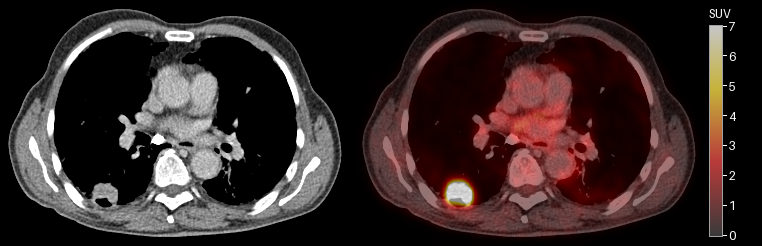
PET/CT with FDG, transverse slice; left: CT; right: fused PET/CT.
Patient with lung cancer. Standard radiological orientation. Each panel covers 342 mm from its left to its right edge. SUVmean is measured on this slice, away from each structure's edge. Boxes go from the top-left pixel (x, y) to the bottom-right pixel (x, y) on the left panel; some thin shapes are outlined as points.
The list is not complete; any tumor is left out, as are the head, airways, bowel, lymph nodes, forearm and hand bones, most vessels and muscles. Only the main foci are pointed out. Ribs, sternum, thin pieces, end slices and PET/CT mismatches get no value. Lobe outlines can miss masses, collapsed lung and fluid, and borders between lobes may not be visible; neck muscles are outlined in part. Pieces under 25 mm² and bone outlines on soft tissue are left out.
Thoracic level.
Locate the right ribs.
At (66, 33) to (102, 66) and (47, 112) to (54, 135) and (54, 155) to (60, 174) and (66, 185) to (83, 208).
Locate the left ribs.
At (275, 58) to (297, 104) and (297, 130) to (302, 147) and (286, 162) to (296, 181) and (249, 193) to (276, 214).
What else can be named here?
Left atrium: (178, 125) to (188, 131)
Lower lobe of the right lung: (61, 141) to (163, 203); mean SUV 0.7
Pulmonary artery: (191, 72) to (216, 109) and (235, 147) to (242, 157); mean SUV 1.3
Lower lobe of the left lung: (203, 119) to (296, 204); mean SUV 0.7
Right paraspinal muscles: (135, 204) to (166, 224); mean SUV 0.9
Upper lobe of the left lung: (183, 39) to (294, 141); mean SUV 0.6
Aorta: (158, 76) to (188, 106) and (191, 148) to (220, 178); mean SUV 1.4
Right scapula: (29, 138) to (56, 189)
Upper lobe of the right lung: outline (112, 36) (113, 43) (134, 41) (138, 45) (148, 39) (151, 44) (165, 44) (148, 61) (146, 77) (150, 87) (123, 74) (125, 69) (121, 65) (118, 66) (121, 69) (116, 68) (118, 71) (107, 64) (69, 71) (70, 65) (95, 42)
Middle lobe of the right lung: (55, 67) to (148, 157); mean SUV 0.4
Left paraspinal muscles: (177, 204) to (217, 223); mean SUV 0.7
Vertebrae (parts of two levels): (155, 150) to (188, 186) and (155, 193) to (193, 208) and (167, 215) to (173, 221); mean SUV 1.6
Sternum: (165, 31) to (194, 41)
Left scapula: (279, 157) to (319, 204)
A focus of increased uptake lies in the right lung field, in or next to the lower lobe of the right lung, at (88, 178) to (121, 208); peak above the display maximum of SUV 7.